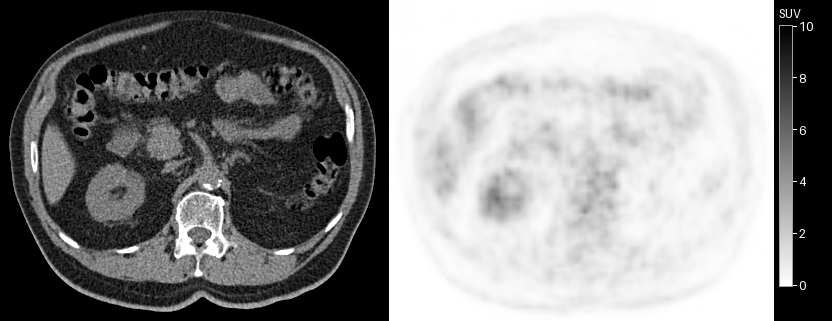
PET/CT with FDG, axial view; CT on the left, PET in inverted gray scale on the right.
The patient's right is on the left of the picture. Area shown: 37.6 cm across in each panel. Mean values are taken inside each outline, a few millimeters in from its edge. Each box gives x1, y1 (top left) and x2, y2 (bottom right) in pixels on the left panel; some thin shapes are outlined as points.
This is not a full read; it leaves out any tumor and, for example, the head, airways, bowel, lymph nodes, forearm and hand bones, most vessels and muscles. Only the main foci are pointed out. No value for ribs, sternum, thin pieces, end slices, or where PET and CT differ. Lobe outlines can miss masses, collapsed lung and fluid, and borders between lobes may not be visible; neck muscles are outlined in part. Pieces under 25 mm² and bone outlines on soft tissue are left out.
Abdominal level.
[{"structure": "left adrenal", "location": "x1=226 y1=151 x2=248 y2=165"}, {"structure": "right kidney", "location": "x1=86 y1=163 x2=143 y2=220", "uptake": "mean SUV 2.9"}, {"structure": "liver", "location": "x1=41 y1=126 x2=74 y2=203", "uptake": "mean SUV 2.1"}, {"structure": "pancreas", "location": "x1=146 y1=120 x2=182 y2=159", "uptake": "mean SUV 1.9"}, {"structure": "aorta", "location": "x1=197 y1=163 x2=219 y2=186", "uptake": "mean SUV 2.6"}, {"structure": "IVC", "location": "x1=164 y1=161 x2=177 y2=171"}, {"structure": "left paraspinal muscles", "location": "x1=206 y1=247 x2=285 y2=283", "uptake": "mean SUV 0.9"}, {"structure": "right paraspinal muscles", "location": "x1=100 y1=249 x2=191 y2=280", "uptake": "mean SUV 0.9"}, {"structure": "vertebrae (parts of two levels)", "location": "x1=174 y1=192 x2=236 y2=257 and x1=183 y1=244 x2=194 y2=253 and x1=206 y1=246 x2=214 y2=254", "uptake": "mean SUV 2.2"}, {"structure": "right ribs", "location": "x1=31 y1=141 x2=37 y2=170 and x1=60 y1=232 x2=77 y2=246 and x1=117 y1=247 x2=136 y2=253"}, {"structure": "left ribs", "location": "x1=348 y1=111 x2=353 y2=139 and x1=326 y1=212 x2=342 y2=231 and x1=277 y1=249 x2=293 y2=254"}]
On PET there is increased uptake at x1=99 y1=188 x2=116 y2=208, in or next to the right kidney (SUV up to 5.8 here).